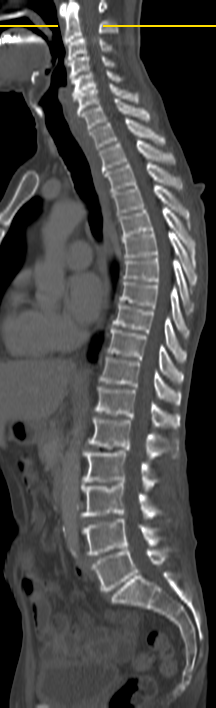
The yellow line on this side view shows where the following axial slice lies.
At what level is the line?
The line crosses the C2 vertebral body.
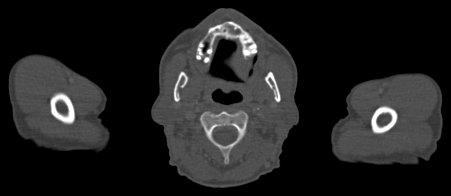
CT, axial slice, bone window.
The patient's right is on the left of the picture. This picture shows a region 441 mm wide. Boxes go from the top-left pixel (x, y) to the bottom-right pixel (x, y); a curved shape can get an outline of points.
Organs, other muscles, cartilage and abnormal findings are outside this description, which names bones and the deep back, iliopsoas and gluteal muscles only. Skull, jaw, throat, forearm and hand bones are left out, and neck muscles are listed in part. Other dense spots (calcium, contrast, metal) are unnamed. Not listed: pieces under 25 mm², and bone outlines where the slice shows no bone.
[{"structure": "C2 vertebra", "location": "(200, 111) to (247, 163)"}, {"structure": "left humerus", "location": "(371, 105) to (397, 134)"}, {"structure": "right humerus", "location": "(50, 92) to (74, 124)"}]